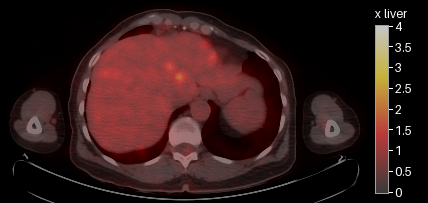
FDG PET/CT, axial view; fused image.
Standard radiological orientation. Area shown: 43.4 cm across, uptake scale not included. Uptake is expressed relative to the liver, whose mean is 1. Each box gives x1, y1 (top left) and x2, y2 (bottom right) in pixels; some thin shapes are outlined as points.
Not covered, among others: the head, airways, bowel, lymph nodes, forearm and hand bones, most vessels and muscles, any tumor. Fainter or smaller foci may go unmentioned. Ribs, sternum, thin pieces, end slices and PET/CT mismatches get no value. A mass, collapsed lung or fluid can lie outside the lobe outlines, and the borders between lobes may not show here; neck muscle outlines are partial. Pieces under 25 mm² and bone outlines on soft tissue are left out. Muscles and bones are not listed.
Level of the lung bases and upper abdomen.
Liver, x1=89 y1=35 x2=237 y2=148, here 1.0 times the whole liver's mean. The left lower lobe is at outline 256,57 264,60 278,82 281,104 278,129 273,140 260,152 239,159 222,157 211,152 202,137 204,124 211,114 209,101 217,108 217,127 222,135 230,138 256,132 267,120 265,86 243,68 249,58, mean uptake 0.3 times the liver's. Right lower lobe: outline 166,132 165,144 160,152 143,162 120,162 99,148 113,154 146,150 155,146 and x1=171 y1=106 x2=187 y2=120. Right middle lobe: x1=124 y1=26 x2=151 y2=36. Left upper lobe at x1=250 y1=53 x2=257 y2=57. Spleen at x1=229 y1=106 x2=253 y2=126. The stomach is at x1=220 y1=95 x2=244 y2=112. Aorta, x1=190 y1=100 x2=210 y2=121, mean uptake 0.7 times the liver's. The inferior vena cava is at x1=169 y1=91 x2=179 y2=99.